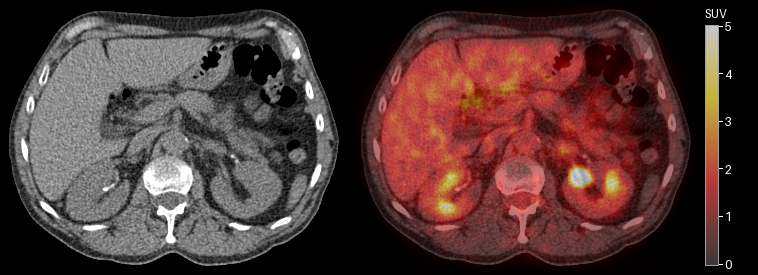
PET/CT with FDG, transverse slice; left: CT; right: fused PET/CT.
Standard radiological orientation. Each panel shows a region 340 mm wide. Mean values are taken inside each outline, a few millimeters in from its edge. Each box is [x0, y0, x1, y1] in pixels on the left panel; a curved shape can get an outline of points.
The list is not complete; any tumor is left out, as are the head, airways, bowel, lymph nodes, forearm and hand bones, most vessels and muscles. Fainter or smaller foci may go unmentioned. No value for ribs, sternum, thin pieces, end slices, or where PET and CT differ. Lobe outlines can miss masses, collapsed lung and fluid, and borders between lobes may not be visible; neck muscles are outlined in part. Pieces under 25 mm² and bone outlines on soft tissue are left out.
Abdomen.
Left adrenal: [201, 139, 223, 153]. The left kidney is at [210, 160, 281, 218], mean SUV 2.1. Right kidney, [65, 160, 129, 219], mean SUV 2.4. The liver is at [30, 37, 209, 199], mean SUV 1.9. The pancreas is at [155, 91, 212, 113] and outline 229,133 249,140 265,161 236,149 230,142, mean SUV 1.7. Spleen at [287, 176, 306, 207]. Stomach with its contents, [178, 43, 232, 89], mean SUV 1.6. The aorta is at [162, 130, 186, 153], mean SUV 1.5. IVC [130, 128, 155, 150]: mean SUV 1.6. The portal or splenic vein is at [136, 103, 172, 122] and [187, 108, 201, 121], mean SUV 1.5. The left paraspinal muscles are at [176, 214, 251, 252], mean SUV 0.7. Right paraspinal muscles, [88, 217, 164, 252], mean SUV 0.6. The left psoas muscle is at [195, 177, 201, 196]. Right psoas muscle: [133, 183, 144, 201]. The vertebra is at [143, 167, 192, 194] and outline 179,205 184,206 181,213 173,216 173,241 170,243 166,241 168,222 164,215 157,213 157,210 162,207 170,211. The right ribs are at [39, 65, 49, 82] and [27, 96, 34, 110] and [21, 139, 26, 159] and [41, 202, 57, 216] and [84, 225, 103, 229]. Left ribs: [293, 48, 298, 56] and [306, 80, 312, 98] and [316, 114, 321, 129] and [312, 163, 320, 186] and [272, 217, 291, 227] and [230, 223, 249, 229].
On PET there is increased uptake at [218, 168, 238, 185] and [255, 179, 264, 188], in or next to the left kidney (brightest of these: peak above the display maximum of SUV 5). On PET there is increased uptake at [89, 203, 99, 210], in or next to the right kidney (peak above the display maximum of SUV 5).